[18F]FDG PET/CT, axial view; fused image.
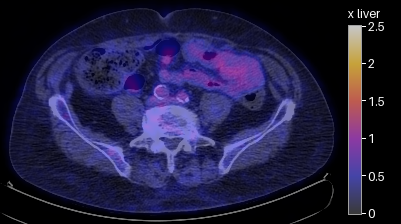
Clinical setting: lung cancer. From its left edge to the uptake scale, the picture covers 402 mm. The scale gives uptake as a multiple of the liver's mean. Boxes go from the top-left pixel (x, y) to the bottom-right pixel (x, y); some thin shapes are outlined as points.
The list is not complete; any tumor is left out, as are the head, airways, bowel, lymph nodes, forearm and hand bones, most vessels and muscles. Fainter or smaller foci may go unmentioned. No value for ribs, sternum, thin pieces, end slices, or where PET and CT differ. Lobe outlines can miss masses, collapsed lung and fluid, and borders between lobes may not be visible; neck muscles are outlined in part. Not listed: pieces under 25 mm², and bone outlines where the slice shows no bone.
Pelvic level.
Structures:
Left iliac artery: (176, 93) to (189, 103)
Right common iliac artery: (154, 85) to (168, 99)
Left iliac vein: (163, 98) to (177, 104)
Right common iliac vein: (146, 96) to (158, 105)
Left paraspinal muscles: (177, 158) to (215, 185); about 0.4 x liver
Right paraspinal muscles: (133, 156) to (166, 186); about 0.3 x liver
Left gluteus medius: (234, 122) to (290, 169); about 0.3 x liver
Right gluteus medius: outline (53, 120) (105, 157) (111, 164) (112, 172) (107, 173) (69, 156) (53, 136); about 0.3 x liver
Left psoas muscle: (199, 94) to (228, 125); about 0.4 x liver
Right psoas muscle: (112, 95) to (140, 128); about 0.3 x liver
Right iliacus muscle: (84, 129) to (109, 141)
Left iliac bone: outline (286, 99) (291, 100) (294, 105) (291, 117) (245, 148) (222, 174) (219, 163) (225, 147) (263, 131); about 0.4 x liver
Right iliac bone: outline (56, 94) (63, 98) (74, 123) (86, 136) (121, 150) (124, 161) (130, 167) (127, 177) (121, 175) (104, 154) (54, 114) (49, 99); about 0.6 x liver
Vertebrae (parts of two levels): (148, 106) to (194, 121) and outline (167, 126) (193, 128) (200, 136) (212, 140) (213, 144) (188, 149) (182, 145) (173, 157) (172, 171) (167, 166) (167, 154) (159, 145) (153, 149) (130, 145) (131, 141) (144, 132) (144, 127) (162, 129) and (155, 146) to (161, 150); about 0.4 x liver